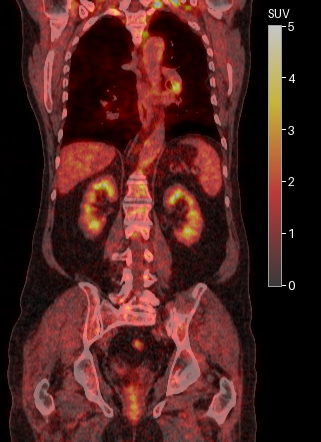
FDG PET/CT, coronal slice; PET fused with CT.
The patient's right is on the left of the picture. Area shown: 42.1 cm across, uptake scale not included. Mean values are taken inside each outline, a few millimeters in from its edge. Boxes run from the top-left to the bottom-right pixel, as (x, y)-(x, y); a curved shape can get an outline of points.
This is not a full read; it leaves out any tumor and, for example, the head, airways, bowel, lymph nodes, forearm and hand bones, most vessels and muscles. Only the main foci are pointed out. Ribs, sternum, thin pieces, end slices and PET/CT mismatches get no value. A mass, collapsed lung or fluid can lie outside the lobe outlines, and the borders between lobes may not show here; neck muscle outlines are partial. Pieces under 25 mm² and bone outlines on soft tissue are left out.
The plane lies in the back part of the trunk.
| Structure | Location | Uptake |
|---|---|---|
| left kidney | (163, 182)-(202, 244) | SUVmean about 2.3, above the liver |
| right kidney | (78, 174)-(117, 239) | SUVmean about 2.2, above the liver |
| liver | (57, 142)-(114, 192) | SUVmean about 1.9 |
| left lower lobe | (165, 84)-(218, 139) | SUVmean about 0.4, well below the liver |
| right lower lobe | (62, 71)-(138, 151) | SUVmean about 0.5, well below the liver |
| left upper lobe | (148, 13)-(206, 87) | SUVmean about 0.4, well below the liver |
| right upper lobe | (70, 19)-(133, 87) | SUVmean about 0.4, well below the liver |
| spleen | (181, 139)-(221, 196) | SUVmean about 1.8, similar to the liver |
| aorta | (143, 37)-(164, 95) and (139, 124)-(164, 168) | SUVmean about 1.6, below the liver |
| portal and splenic vein | (191, 169)-(197, 171) | - |
| pulmonary artery | (162, 67)-(180, 85) | - |
| right gluteus maximus | (26, 345)-(36, 368) | SUVmean about 0.9 |
| left gluteus medius | (193, 292)-(236, 374) | SUVmean about 0.9 |
| right gluteus medius | (32, 287)-(84, 377) | SUVmean about 1.0 |
| left gluteus minimus | outline (193, 345) (199, 348) (199, 351) (208, 361) (211, 367) (211, 372) (207, 372) (200, 360) (196, 357) | - |
| left psoas | (153, 215)-(169, 278) | SUVmean about 1.1 |
| left iliacus | (173, 296)-(189, 308) | - |
| right psoas | (104, 212)-(120, 256) | SUVmean about 1.0 |
| left ilium and acetabulum | (167, 283)-(206, 394) | SUVmean about 1.2 |
| left inferior pubic (ischiopubic) ramus and ischium | (153, 401)-(164, 417) | - |
| right ilium, acetabulum and ischium | outline (80, 281) (92, 285) (98, 298) (96, 314) (98, 318) (98, 334) (100, 336) (93, 340) (87, 349) (91, 354) (97, 376) (98, 392) (103, 402) (111, 408) (111, 417) (106, 417) (101, 406) (85, 396) (85, 391) (74, 379) (73, 375) (73, 363) (84, 349) (83, 333) (85, 317) (87, 316) (87, 298) (83, 290) (78, 286) | SUVmean about 1.3 |
| sacrum | (97, 300)-(154, 336) and (167, 322)-(168, 329) | SUVmean about 1.5 |
| left clavicle | (181, 0)-(185, 3) | - |
| right clavicle | (81, 0)-(93, 10) | - |
| left femur | (206, 376)-(235, 424) and (188, 375)-(197, 383) | SUVmean about 0.8 |
| right femur | (34, 378)-(53, 417) | SUVmean about 0.6 |
| left humerus | (205, 0)-(232, 12) | SUVmean about 0.5 |
| right humerus | (43, 0)-(70, 18) | SUVmean about 0.7 |
| left scapula | (227, 64)-(231, 93) and (208, 7)-(221, 18) and (190, 0)-(196, 5) | - |
| right scapula | (44, 49)-(53, 111) and (49, 17)-(67, 42) and (79, 4)-(87, 18) | SUVmean about 1.4 |
| vertebrae (parts of 10 levels) | (120, 0)-(129, 6) and (139, 0)-(156, 5) and (120, 7)-(145, 27) and (130, 28)-(142, 40) and (130, 172)-(143, 177) and (124, 180)-(150, 199) and (123, 204)-(150, 224) and (125, 225)-(149, 239) and (112, 249)-(130, 263) and (144, 249)-(152, 261) and (117, 268)-(131, 286) and (143, 270)-(156, 284) and (108, 285)-(131, 302) and (123, 290)-(158, 312) | SUVmean about 2.0 |
| right ribs | (106, 9)-(119, 14) and (83, 19)-(95, 29) and (73, 37)-(77, 44) and (65, 52)-(70, 61) and (63, 66)-(68, 74) and (63, 79)-(67, 87) and (62, 92)-(67, 102) and (62, 109)-(65, 119) and (59, 129)-(61, 138) and (56, 155)-(58, 168) and (51, 189)-(55, 199) | - |
| left ribs | (163, 0)-(169, 5) and (146, 7)-(153, 14) and (189, 22)-(199, 29) and (202, 36)-(208, 44) and (207, 49)-(211, 55) and (209, 62)-(213, 70) and (210, 79)-(214, 87) and (211, 96)-(216, 106) and (214, 114)-(219, 124) and (221, 139)-(225, 147) and (223, 165)-(227, 175) and (226, 197)-(228, 205) | - |
Increased uptake in or close to the left kidney lies at (171, 193)-(178, 201) and (186, 228)-(188, 231); brightest of these: peak SUV 4.9 in this picture. Increased uptake in or close to the right kidney lies at (92, 223)-(95, 226) and (96, 184)-(105, 186); highest among them: peak SUV 4.5 in this picture.
Focal uptake in the lower neck, left of the midline, next to the spine and a left rib, at (151, 0)-(162, 8): peak over SUV 5, where the scale ends. There is a focus of increased uptake in the lower neck, left of the midline, next to a left rib and the left clavicle (peak over SUV 5, where the scale ends), at (167, 0)-(180, 6). There is a focus of increased uptake in the chest, left of the midline, next to the pulmonary artery and the left lower lobe (peak SUV 4.2 in this picture), at (170, 82)-(179, 91). There is a focus of increased uptake in the chest, near the midline, next to the spine and the left upper lobe (peak SUV 3.8 in this picture), at (141, 30)-(147, 40). A focus of increased uptake lies in the lower neck, left of the midline, next to the left scapula, at (184, 6)-(191, 10); peak SUV 3.3 in this picture. A focus of increased uptake lies in the lower neck, right of the midline, at (98, 0)-(102, 1); peak SUV 2.9 in this picture.